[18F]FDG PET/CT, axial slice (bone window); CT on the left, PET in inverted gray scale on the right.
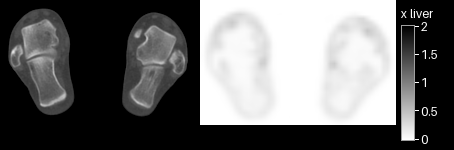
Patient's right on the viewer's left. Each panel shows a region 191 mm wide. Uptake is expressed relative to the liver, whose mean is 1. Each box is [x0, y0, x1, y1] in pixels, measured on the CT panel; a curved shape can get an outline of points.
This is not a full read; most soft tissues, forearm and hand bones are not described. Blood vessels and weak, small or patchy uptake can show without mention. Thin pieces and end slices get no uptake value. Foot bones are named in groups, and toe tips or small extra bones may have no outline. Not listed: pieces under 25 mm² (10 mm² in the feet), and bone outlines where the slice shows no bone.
The slice passes through the ankles or feet.
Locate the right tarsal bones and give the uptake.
At [21, 19, 65, 106]; about 0.1 x liver.
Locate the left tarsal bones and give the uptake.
At [130, 25, 175, 108]; about 0.1 x liver.
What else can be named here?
Left tibia: [134, 29, 143, 38]
Left fibula: [168, 49, 184, 73]; about 0.1 x liver
Right fibula: [10, 44, 23, 66]